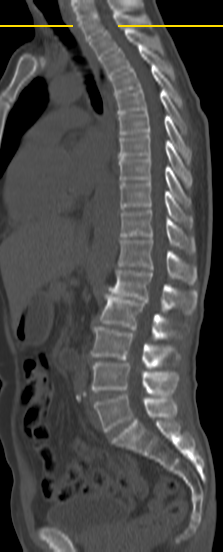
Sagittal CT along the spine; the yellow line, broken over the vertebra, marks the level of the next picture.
The slice is at T2.
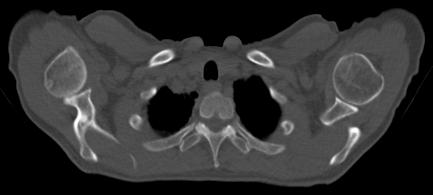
Axial CT, bone window.
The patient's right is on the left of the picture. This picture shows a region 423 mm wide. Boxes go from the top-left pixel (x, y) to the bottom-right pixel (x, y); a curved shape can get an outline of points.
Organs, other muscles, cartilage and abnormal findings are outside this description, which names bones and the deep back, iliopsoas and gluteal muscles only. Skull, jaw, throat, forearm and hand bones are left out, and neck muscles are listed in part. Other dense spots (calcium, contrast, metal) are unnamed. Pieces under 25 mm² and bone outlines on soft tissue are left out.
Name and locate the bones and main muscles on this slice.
Labeled structures:
T2 vertebra: (199, 92) to (233, 118) and outline (205, 129) (214, 133) (224, 129) (230, 133) (229, 137) (227, 135) (221, 141) (216, 150) (218, 166) (214, 166) (210, 142) (200, 132)
Part of T3: (180, 122) to (207, 151) and (225, 125) to (249, 152)
Left 1st rib: (270, 87) to (286, 103)
Left 2nd rib: (280, 121) to (293, 134)
Left 3rd rib: outline (234, 118) (252, 137) (259, 141) (283, 145) (284, 148) (275, 154) (267, 154) (254, 148) (237, 132) (233, 124)
Right 1st rib: (140, 89) to (155, 100)
Right 2nd rib: (130, 115) to (143, 129)
Right 3rd rib: outline (195, 120) (194, 128) (169, 148) (153, 151) (144, 144) (169, 138)
Left clavicle: (246, 50) to (273, 68)
Right clavicle: (149, 49) to (175, 67)
Left humerus: (333, 52) to (383, 106)
Right humerus: (44, 46) to (86, 99)
Left scapula: (321, 96) to (361, 165)
Right scapula: outline (85, 86) (90, 88) (96, 124) (113, 139) (92, 132) (87, 134) (97, 161) (87, 160) (81, 155) (73, 131) (77, 112) (63, 101)
Left deep back muscles: (220, 144) to (246, 166)
Right deep back muscles: (180, 142) to (209, 166)